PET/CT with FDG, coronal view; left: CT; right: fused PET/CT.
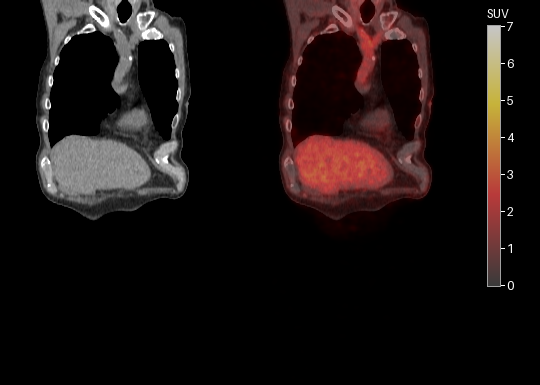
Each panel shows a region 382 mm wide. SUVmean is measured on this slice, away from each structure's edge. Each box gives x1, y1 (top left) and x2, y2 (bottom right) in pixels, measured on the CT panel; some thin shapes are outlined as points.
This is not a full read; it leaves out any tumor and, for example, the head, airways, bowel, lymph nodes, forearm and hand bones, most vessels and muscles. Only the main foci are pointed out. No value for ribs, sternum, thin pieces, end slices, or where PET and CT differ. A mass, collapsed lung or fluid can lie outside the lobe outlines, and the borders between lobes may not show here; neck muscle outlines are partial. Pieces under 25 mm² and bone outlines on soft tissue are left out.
The plane lies in the front part of the trunk.
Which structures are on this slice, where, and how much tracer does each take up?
Liver, x1=51 y1=135 x2=150 y2=194, SUVmean about 2.5. The right lower lobe is at x1=50 y1=139 x2=55 y2=145. Right middle lobe x1=48 y1=90 x2=116 y2=140: SUVmean about 0.2, well below the liver. Left upper lobe, x1=138 y1=40 x2=176 y2=138, SUVmean about 0.3, well below the liver. Right upper lobe x1=53 y1=32 x2=117 y2=104: SUVmean about 0.4, well below the liver. Left thyroid lobe at x1=127 y1=0 x2=139 y2=24. Right thyroid lobe, x1=107 y1=0 x2=117 y2=22, SUVmean about 1.4, below the liver. The right ventricle is at x1=120 y1=109 x2=148 y2=129. The aorta is at x1=112 y1=54 x2=130 y2=92. The left clavicle is at x1=137 y1=12 x2=153 y2=31, SUVmean about 1.1. Right clavicle x1=89 y1=5 x2=108 y2=27: SUVmean about 1.0. Right ribs at x1=78 y1=25 x2=94 y2=34 and x1=64 y1=37 x2=69 y2=43 and x1=55 y1=58 x2=58 y2=66 and x1=49 y1=77 x2=52 y2=87 and x1=45 y1=100 x2=49 y2=108 and x1=43 y1=121 x2=47 y2=131 and x1=42 y1=158 x2=47 y2=161. Left ribs: x1=152 y1=28 x2=161 y2=39 and x1=169 y1=44 x2=173 y2=52 and x1=175 y1=70 x2=177 y2=76 and x1=176 y1=90 x2=179 y2=99 and x1=172 y1=116 x2=177 y2=127.